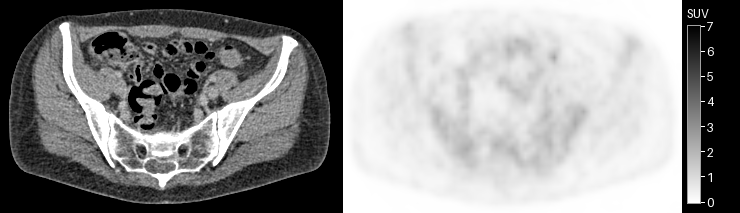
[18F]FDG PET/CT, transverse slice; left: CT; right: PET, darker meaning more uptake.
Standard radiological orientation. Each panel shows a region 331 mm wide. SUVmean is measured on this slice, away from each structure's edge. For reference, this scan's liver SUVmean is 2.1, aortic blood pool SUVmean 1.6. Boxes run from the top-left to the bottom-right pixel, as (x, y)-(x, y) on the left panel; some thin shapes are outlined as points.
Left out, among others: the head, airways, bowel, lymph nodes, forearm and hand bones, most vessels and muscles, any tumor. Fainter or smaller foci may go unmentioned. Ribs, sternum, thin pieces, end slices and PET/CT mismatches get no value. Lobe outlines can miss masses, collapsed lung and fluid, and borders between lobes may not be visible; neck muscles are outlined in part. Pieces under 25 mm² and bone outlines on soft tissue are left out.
Pelvis.
The left iliac artery is at (209, 75)-(214, 81). The right iliac artery is at (115, 71)-(121, 77). Left iliac vein at (205, 85)-(217, 98). The right iliac vein is at (114, 81)-(125, 94). Left paraspinal muscles: (174, 175)-(193, 184). Right paraspinal muscles at (128, 173)-(156, 186). The left gluteus maximus is at outline (285, 130) (294, 131) (293, 143) (287, 151) (251, 161) (224, 177) (214, 177) (218, 168) (238, 148) (264, 141), mean SUV 0.5. Right gluteus maximus outline (40, 121) (87, 144) (107, 162) (117, 180) (98, 174) (82, 161) (46, 146) (38, 132): mean SUV 0.5. The left gluteus medius is at outline (299, 61) (305, 70) (305, 84) (298, 112) (287, 123) (238, 140) (238, 130) (246, 119) (263, 102) (286, 89) (291, 81) (292, 68), mean SUV 0.7. Right gluteus medius, (34, 50)-(90, 137), mean SUV 0.7. Left gluteus minimus at (269, 70)-(291, 97). The right gluteus minimus is at (49, 36)-(70, 95), mean SUV 0.6. Left iliopsoas muscle, (214, 51)-(279, 101), mean SUV 0.7. The right iliopsoas muscle is at (72, 47)-(117, 100), mean SUV 0.7. The left iliac bone is at outline (283, 36) (290, 36) (296, 44) (288, 53) (281, 81) (254, 102) (222, 157) (216, 164) (212, 163) (218, 135) (215, 115) (232, 102) (245, 101) (256, 95) (274, 77) (279, 69), mean SUV 1.6. The right iliac bone is at outline (63, 22) (67, 22) (70, 33) (74, 78) (108, 113) (113, 166) (98, 146) (86, 111) (66, 81) (60, 30), mean SUV 1.4. Sacrum (109, 113)-(216, 186): mean SUV 1.5.